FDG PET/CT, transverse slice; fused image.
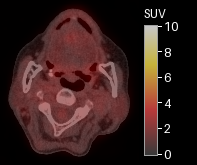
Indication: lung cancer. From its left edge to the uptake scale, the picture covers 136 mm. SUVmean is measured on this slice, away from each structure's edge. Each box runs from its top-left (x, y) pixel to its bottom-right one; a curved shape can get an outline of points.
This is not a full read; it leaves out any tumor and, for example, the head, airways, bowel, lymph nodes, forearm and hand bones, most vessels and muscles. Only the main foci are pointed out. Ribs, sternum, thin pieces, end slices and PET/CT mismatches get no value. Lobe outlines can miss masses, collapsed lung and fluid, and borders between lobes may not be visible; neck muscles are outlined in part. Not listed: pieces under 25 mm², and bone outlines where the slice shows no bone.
Level of the upper cervical spine.
[{"structure": "cervical vertebra", "location": "(57, 89) to (75, 104) and outline (88, 100) (92, 102) (93, 107) (88, 109) (84, 118) (65, 128) (58, 136) (54, 136) (53, 125) (39, 108) (43, 103) (47, 103) (53, 121) (61, 125) (72, 119) (77, 109) (84, 108)"}]